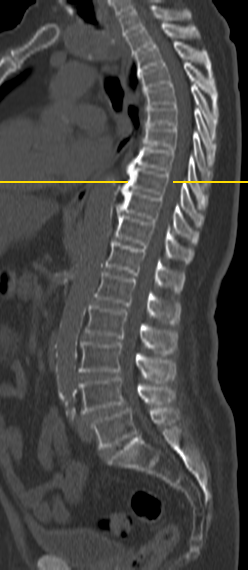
Sagittal CT along the spine; the yellow line, broken over the vertebra, marks the level of the next picture.
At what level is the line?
Level: T9.
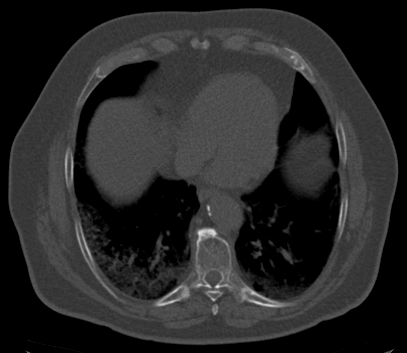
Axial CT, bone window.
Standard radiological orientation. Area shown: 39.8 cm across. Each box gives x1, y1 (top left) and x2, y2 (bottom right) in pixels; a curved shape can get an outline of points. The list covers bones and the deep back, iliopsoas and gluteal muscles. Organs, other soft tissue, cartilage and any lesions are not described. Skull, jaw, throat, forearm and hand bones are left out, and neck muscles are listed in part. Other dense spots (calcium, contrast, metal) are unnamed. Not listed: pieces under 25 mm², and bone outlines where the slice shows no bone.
Part of T7 at x1=213 y1=305 x2=216 y2=314. The part of T8 is at x1=205 y1=291 x2=223 y2=301. The T9 vertebra is at x1=190 y1=234 x2=243 y2=301. Left deep back muscles at x1=221 y1=295 x2=264 y2=321. Right deep back muscles at x1=161 y1=295 x2=209 y2=317. Right ribs: x1=78 y1=74 x2=100 y2=108 and x1=66 y1=149 x2=73 y2=188 and outline 77,221 96,270 111,293 100,282 88,264 77,237 75,225 and outline 191,274 195,275 195,279 188,284 186,295 165,304 154,304 173,292. The left ribs are at x1=294 y1=59 x2=314 y2=83 and x1=336 y1=121 x2=345 y2=164 and x1=336 y1=197 x2=346 y2=238 and outline 232,272 256,294 290,304 266,305 248,300 233,281.